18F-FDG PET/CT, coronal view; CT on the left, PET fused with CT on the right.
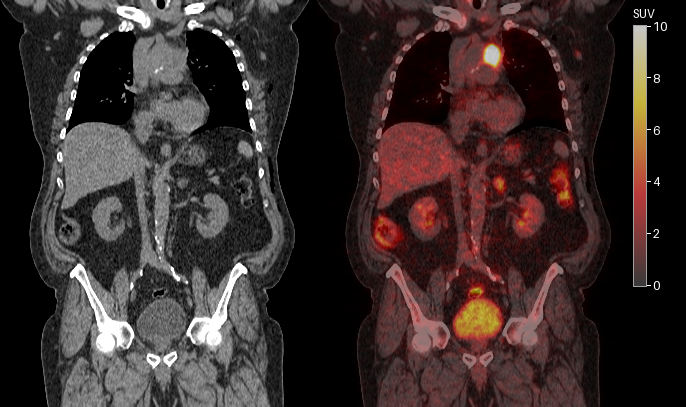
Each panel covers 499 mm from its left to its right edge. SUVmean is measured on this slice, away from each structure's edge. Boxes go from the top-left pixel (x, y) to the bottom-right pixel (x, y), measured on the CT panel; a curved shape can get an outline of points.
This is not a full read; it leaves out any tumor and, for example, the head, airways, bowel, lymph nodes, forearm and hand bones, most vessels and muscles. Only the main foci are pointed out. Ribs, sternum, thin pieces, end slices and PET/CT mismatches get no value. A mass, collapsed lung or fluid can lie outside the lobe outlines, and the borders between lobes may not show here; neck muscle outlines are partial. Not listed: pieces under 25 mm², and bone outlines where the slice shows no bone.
The plane lies in the middle of the trunk.
Structures:
- Left adrenal gland: (177, 178) to (189, 188); overlapped by the focus
- Urinary bladder: (137, 296) to (185, 340); peak SUV 7.5 in this picture
- Left kidney: (196, 193) to (227, 237); SUVmean 2.5
- Right kidney: (92, 197) to (123, 241); SUVmean 2.3
- Liver: (61, 122) to (140, 207) and (146, 161) to (150, 166); SUVmean 2.2
- Left lower lobe: (196, 101) to (250, 132); SUVmean 0.2
- Right lower lobe: (66, 111) to (129, 132); SUVmean 0.3
- Right middle lobe: (70, 88) to (133, 117); SUVmean 0.5
- Left upper lobe: (186, 30) to (243, 110); SUVmean 0.5
- Right upper lobe: (77, 32) to (134, 93); SUVmean 0.4
- Pancreas: (209, 176) to (218, 185)
- Spleen: (238, 141) to (252, 157)
- Stomach: (178, 144) to (206, 164); SUVmean 1.7
- Left thyroid lobe: (160, 9) to (172, 22) and (174, 0) to (178, 7)
- Right thyroid lobe: (154, 9) to (159, 18)
- Myocardium: outline (186, 96) (199, 99) (203, 103) (206, 112) (203, 123) (198, 128) (187, 134) (180, 134) (179, 132) (174, 132) (171, 126) (184, 128) (194, 122) (197, 117) (196, 107) (183, 100); SUVmean 1.2
- Left atrium: (151, 94) to (182, 123); SUVmean 1.4
- Right atrium: (136, 107) to (153, 127); SUVmean 1.2
- Left ventricle: (172, 101) to (196, 127); SUVmean 1.7
- Aorta: (154, 180) to (168, 248) and (147, 45) to (176, 83) and (165, 94) to (170, 98); SUVmean 1.5
- Left iliac artery: outline (158, 251) (162, 251) (175, 274) (181, 274) (187, 279) (187, 284) (182, 280) (177, 280) (171, 273) (164, 269) (158, 258)
- Right iliac artery: (130, 266) to (142, 288)
- Left common iliac vein: (149, 255) to (162, 269)
- Left iliac vein: (186, 296) to (191, 307)
- Right common iliac vein: (140, 251) to (149, 265)
- Right iliac vein: (129, 291) to (135, 301)
- Inferior vena cava: (133, 156) to (151, 252) and (134, 120) to (152, 143); SUVmean 1.5
- Portal and splenic vein: (207, 169) to (213, 175)
- Pulmonary artery: (158, 64) to (181, 83); SUVmean 1.4
- Left gluteus medius: (241, 279) to (254, 318); SUVmean 0.8
- Right gluteus medius: (59, 287) to (78, 340); SUVmean 1.0
- Left gluteus minimus: (229, 283) to (243, 327); SUVmean 0.8
- Right gluteus minimus: (77, 283) to (90, 327); SUVmean 1.0
- Left iliopsoas: (192, 270) to (229, 316) and (218, 336) to (232, 363); SUVmean 0.8
- Right iliopsoas: (88, 272) to (128, 320) and (94, 354) to (105, 370); SUVmean 0.8
- Left hip bone around the acetabulum: outline (237, 263) (246, 268) (246, 273) (240, 273) (234, 279) (226, 304) (225, 320) (219, 325) (213, 325) (206, 332) (203, 342) (196, 344) (188, 340) (185, 334) (191, 321) (195, 317) (208, 317) (211, 319) (216, 312) (220, 298) (230, 284) (230, 272); SUVmean 1.6
- Left pubic bone: (163, 351) to (176, 367); SUVmean 1.4
- Right hip bone around the acetabulum: outline (77, 264) (81, 264) (93, 293) (107, 316) (112, 321) (125, 321) (130, 326) (134, 338) (128, 348) (122, 348) (119, 344) (116, 346) (114, 337) (112, 338) (107, 333) (100, 331) (96, 322) (96, 313) (82, 283) (74, 275) (70, 277) (70, 272); SUVmean 1.6
- Right pubic bone: (146, 353) to (159, 367); SUVmean 1.1
- Left clavicle: (185, 2) to (203, 14); SUVmean 0.7
- Right clavicle: (117, 6) to (149, 27); SUVmean 0.8
- Left femur: (205, 330) to (221, 346); SUVmean 0.8
- Right femur: (96, 332) to (114, 352); SUVmean 1.1
- Right ribs: (118, 23) to (131, 31) and (100, 34) to (107, 38) and (87, 45) to (93, 50) and (80, 56) to (85, 63) and (74, 71) to (79, 82) and (71, 90) to (75, 100) and (65, 109) to (71, 119) and (60, 129) to (64, 138) and (57, 152) to (61, 160) and (57, 178) to (62, 187)
- Left ribs: (188, 21) to (201, 29) and (213, 30) to (220, 35) and (226, 41) to (232, 46) and (232, 51) to (239, 55) and (237, 64) to (243, 70) and (243, 81) to (248, 89) and (246, 99) to (250, 110) and (249, 120) to (255, 130) and (256, 141) to (260, 151) and (260, 169) to (262, 177)
Increased uptake in or close to the left kidney lies at (202, 221) to (208, 226) and (207, 208) to (213, 217); highest among them: peak SUV 6.0 in this picture. On PET there is increased uptake at (101, 204) to (105, 209), (105, 219) to (115, 226) and (107, 210) to (112, 215), in or next to the right kidney (highest among them: peak SUV 5.2 in this picture).
Focal uptake in the chest, left of the midline, next to the aorta and the pulmonary artery, at (166, 43) to (187, 67): peak above SUV 10, the top of the scale. A focus of increased uptake lies at the edge of the left adrenal gland, at (180, 178) to (187, 190); peak SUV 6.0 in this picture.
There is also increased uptake at (243, 189) to (253, 200), (239, 171) to (251, 187), (59, 231) to (74, 247), (62, 218) to (69, 226) and (236, 178) to (238, 181) (highest among them: peak SUV 6.2 in this picture), outside the named organs.